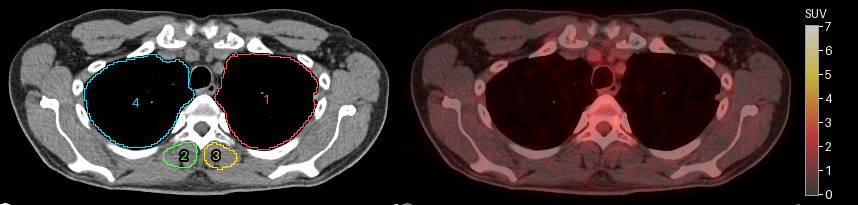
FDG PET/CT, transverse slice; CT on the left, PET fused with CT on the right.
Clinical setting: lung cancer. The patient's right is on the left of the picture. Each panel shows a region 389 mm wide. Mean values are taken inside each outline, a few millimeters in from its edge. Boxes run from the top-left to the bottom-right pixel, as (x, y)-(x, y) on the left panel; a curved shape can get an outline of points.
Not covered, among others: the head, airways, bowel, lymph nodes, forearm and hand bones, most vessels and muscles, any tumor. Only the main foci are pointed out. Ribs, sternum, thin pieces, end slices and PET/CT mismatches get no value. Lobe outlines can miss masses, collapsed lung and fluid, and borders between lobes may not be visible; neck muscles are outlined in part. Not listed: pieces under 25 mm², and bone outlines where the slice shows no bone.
The slice passes through the chest.
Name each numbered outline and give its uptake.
1: left upper lobe, SUVmean about 0.4
2: right deep back muscles, SUVmean about 0.8
3: left deep back muscles, SUVmean about 0.9
4: right upper lobe, SUVmean about 0.5
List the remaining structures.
Left clavicle: (214, 30)-(244, 48); SUVmean about 0.8
Right clavicle: (154, 24)-(184, 47); SUVmean about 1.2
Left scapula: outline (344, 105) (353, 106) (355, 111) (341, 118) (335, 139) (315, 160) (317, 174) (311, 176) (292, 170) (277, 177) (270, 176) (281, 165) (304, 162) (322, 151) (335, 134) (339, 110); SUVmean about 1.0
Right scapula: outline (43, 97) (57, 101) (59, 126) (76, 150) (89, 162) (108, 169) (112, 180) (94, 170) (74, 170) (69, 166) (76, 155) (57, 127) (55, 112) (41, 105); SUVmean about 1.0
Sternum: (204, 26)-(218, 37) and (185, 25)-(191, 34)
Vertebrae (parts of two levels): (186, 94)-(217, 112) and (170, 116)-(234, 146); SUVmean about 1.9
Right ribs: (127, 44)-(153, 56) and (89, 62)-(103, 72) and (73, 81)-(82, 93) and (77, 105)-(88, 127) and (172, 112)-(185, 132) and (112, 147)-(156, 157)
Left ribs: (249, 39)-(273, 53) and (298, 56)-(311, 66) and (320, 74)-(328, 89) and (315, 99)-(325, 118) and (219, 113)-(228, 131) and outline (292, 141) (296, 141) (296, 144) (279, 157) (258, 157) (250, 152) (250, 150) (276, 150)